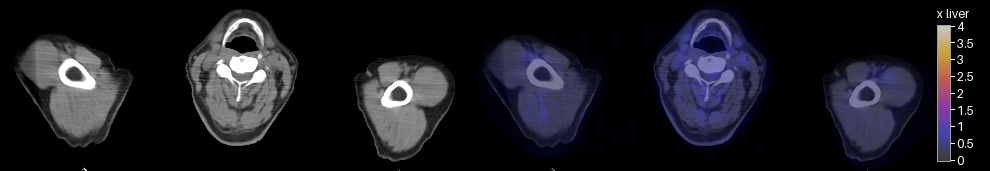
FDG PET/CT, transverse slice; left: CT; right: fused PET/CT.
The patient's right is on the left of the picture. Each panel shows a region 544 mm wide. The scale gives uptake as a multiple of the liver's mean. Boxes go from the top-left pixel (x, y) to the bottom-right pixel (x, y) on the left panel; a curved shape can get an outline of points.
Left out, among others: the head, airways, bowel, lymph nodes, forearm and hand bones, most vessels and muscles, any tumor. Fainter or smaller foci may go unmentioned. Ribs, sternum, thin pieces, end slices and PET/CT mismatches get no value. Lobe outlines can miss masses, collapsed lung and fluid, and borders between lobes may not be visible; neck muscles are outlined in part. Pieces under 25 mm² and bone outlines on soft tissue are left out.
The slice passes through the middle of the neck.
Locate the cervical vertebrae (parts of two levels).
At (232, 56) to (253, 72) and (251, 60) to (256, 70) and (217, 61) to (230, 75) and (230, 61) to (233, 68) and (254, 70) to (265, 79) and (220, 74) to (232, 81) and (246, 78) to (260, 84) and (232, 78) to (245, 89) and (237, 90) to (239, 100).
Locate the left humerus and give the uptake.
At (381, 81) to (411, 107); mean uptake 0.3 times the liver's.
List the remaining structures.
Right humerus: (59, 59) to (94, 89); mean uptake 0.3 times the liver's